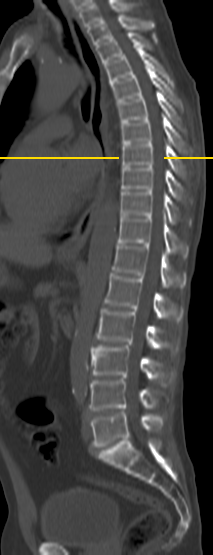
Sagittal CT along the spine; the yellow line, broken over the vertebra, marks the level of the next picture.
Level: T8.
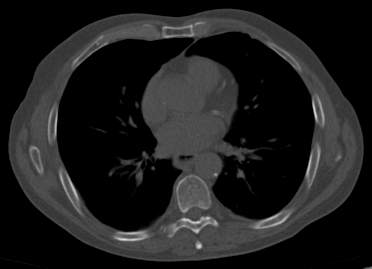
Axial CT, bone window.
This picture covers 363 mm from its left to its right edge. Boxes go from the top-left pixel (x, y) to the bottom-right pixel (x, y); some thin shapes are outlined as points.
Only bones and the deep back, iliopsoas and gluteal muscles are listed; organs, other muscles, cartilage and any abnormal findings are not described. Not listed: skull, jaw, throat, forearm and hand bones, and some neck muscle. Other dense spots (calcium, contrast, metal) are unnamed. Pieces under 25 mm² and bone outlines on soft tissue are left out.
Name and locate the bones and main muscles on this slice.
Part of T7: (196, 240) to (201, 248). The T8 vertebra is at (176, 175) to (210, 213) and (163, 217) to (218, 237). Left 5th rib: (268, 43) to (301, 69). Left 6th rib at (313, 95) to (324, 126). The left 7th rib is at (305, 146) to (319, 189). Left 8th rib: (249, 210) to (290, 228). The right 5th rib is at (72, 36) to (107, 68). Right 6th rib at (48, 106) to (56, 143). Right 7th rib at outline (60, 169) (67, 173) (68, 179) (78, 195) (82, 216) (72, 205) (63, 188) (60, 180). Right 8th rib at (114, 230) to (150, 240). Sternum at (160, 25) to (195, 37). The right scapula is at (30, 147) to (42, 172). Left deep back muscles at (202, 227) to (245, 246). The right deep back muscles are at (149, 230) to (193, 251).